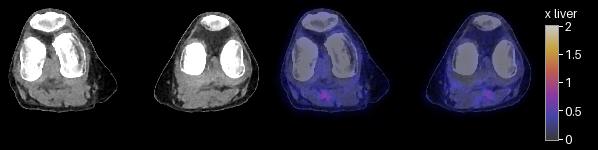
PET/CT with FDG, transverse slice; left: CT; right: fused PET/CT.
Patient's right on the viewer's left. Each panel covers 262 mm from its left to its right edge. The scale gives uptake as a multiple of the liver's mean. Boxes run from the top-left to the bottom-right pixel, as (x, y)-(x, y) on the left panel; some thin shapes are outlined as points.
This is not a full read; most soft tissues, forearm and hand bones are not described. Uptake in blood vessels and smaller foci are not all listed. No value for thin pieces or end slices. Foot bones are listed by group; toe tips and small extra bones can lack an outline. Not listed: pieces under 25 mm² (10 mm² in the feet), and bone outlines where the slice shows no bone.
Level of the knees.
Left femur, (221, 39)-(244, 78) and (182, 42)-(206, 75), mean uptake 0.1 times the liver's. Right femur, (53, 33)-(84, 78) and (19, 37)-(44, 81), mean uptake 0.1 times the liver's. Left patella, (204, 14)-(227, 29), mean uptake 0.1 times the liver's. Right patella (30, 11)-(64, 30): mean uptake 0.1 times the liver's.